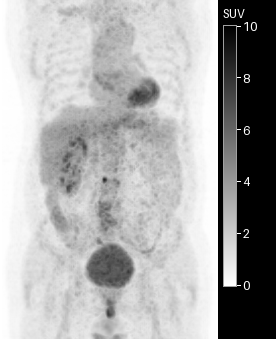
FDG PET of the trunk, maximum intensity projection, seen from the front, from the shoulders to the upper thighs; darker means more uptake.
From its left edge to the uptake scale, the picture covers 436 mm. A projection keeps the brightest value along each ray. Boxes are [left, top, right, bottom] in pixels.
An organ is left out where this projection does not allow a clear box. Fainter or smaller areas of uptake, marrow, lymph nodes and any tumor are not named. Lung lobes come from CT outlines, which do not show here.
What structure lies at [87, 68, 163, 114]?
Heart, peak SUV 8.0 in this picture.
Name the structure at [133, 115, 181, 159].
Spleen, projected value about SUV 2.9.
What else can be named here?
Urinary bladder: [84, 244, 135, 291]; peak SUV 7.8 in this picture
Right kidney: [51, 131, 94, 201]; peak SUV 7.3 in this picture
Liver: [37, 104, 140, 192]; projected value about SUV 3.6
There is a focus of increased uptake over the aorta (peak SUV 8.6 in this picture), at [101, 176, 107, 183]. Focal uptake over the aorta, at [112, 178, 119, 184]: peak SUV 5.5 in this picture.
Further areas of uptake project over the abdomen or pelvis at [97, 200, 117, 231], [105, 305, 115, 318], [105, 298, 114, 306] and [96, 238, 102, 245]; highest among them: peak SUV 7.7 in this picture.